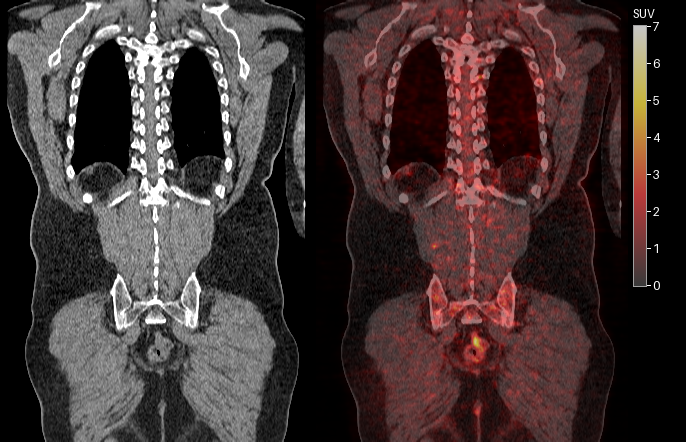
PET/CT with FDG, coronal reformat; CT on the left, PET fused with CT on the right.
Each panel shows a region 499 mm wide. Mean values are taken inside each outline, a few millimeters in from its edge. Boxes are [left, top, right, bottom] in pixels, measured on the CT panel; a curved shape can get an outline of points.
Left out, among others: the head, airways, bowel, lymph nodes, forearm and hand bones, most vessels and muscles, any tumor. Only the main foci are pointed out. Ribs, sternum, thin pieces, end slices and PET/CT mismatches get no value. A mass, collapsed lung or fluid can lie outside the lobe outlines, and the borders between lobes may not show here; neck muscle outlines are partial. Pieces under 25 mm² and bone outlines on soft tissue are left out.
The plane lies in the back part of the trunk.
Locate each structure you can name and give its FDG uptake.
[{"structure": "liver", "location": "[87, 169, 92, 173]"}, {"structure": "lower lobe of the left lung", "location": "[171, 51, 223, 166]", "uptake": "mean SUV 0.7"}, {"structure": "lower lobe of the right lung", "location": "[71, 66, 130, 173]", "uptake": "mean SUV 0.5"}, {"structure": "upper lobe of the right lung", "location": "[84, 41, 123, 83]", "uptake": "mean SUV 0.5"}, {"structure": "left paraspinal muscles", "location": "[159, 195, 210, 301] and [157, 0, 179, 40]", "uptake": "mean SUV 0.9"}, {"structure": "right paraspinal muscles", "location": "[99, 195, 153, 301] and [124, 0, 149, 38]", "uptake": "mean SUV 0.8"}, {"structure": "left gluteus maximus", "location": "[183, 290, 270, 441]", "uptake": "mean SUV 0.7"}, {"structure": "right gluteus maximus", "location": "[51, 292, 140, 441]", "uptake": "mean SUV 0.7"}, {"structure": "left iliac bone", "location": "[181, 272, 199, 327]", "uptake": "mean SUV 2.1"}, {"structure": "right iliac bone", "location": "[110, 273, 130, 329]", "uptake": "mean SUV 1.9"}, {"structure": "sacrum", "location": "outline 155,294 159,302 177,302 178,306 185,311 187,325 180,323 167,310 155,302 141,310 132,323 124,327 124,313 128,313 133,308 134,302 149,302 and [145, 311, 165, 323]", "uptake": "mean SUV 1.9"}, {"structure": "left scapula", "location": "outline 203,4 203,5 206,7 218,7 219,6 221,6 222,4 225,4 226,6 226,8 225,8 224,10 222,11 220,15 220,18 221,19 221,21 222,22 224,22 223,25 224,26 228,26 229,28 232,28 232,29 234,30 234,33 235,35 237,37 237,40 238,41 238,53 240,57 241,58 243,58 245,63 247,64 248,66 248,72 244,80 244,79 242,78 242,77 240,76 239,74 239,71 240,70 240,64 239,63 239,60 238,59 238,45 236,42 236,39 235,37 233,36 229,31 227,31 227,30 225,29 224,27 222,27 222,24 221,22 219,20 218,17 216,16 215,14 213,14 212,12 208,12 207,10 204,10 203,8", "uptake": "mean SUV 1.1"}, {"structure": "right scapula", "location": "outline 86,4 97,4 97,6 88,10 82,20 75,23 72,29 63,37 59,47 59,61 55,65 49,66 50,54 57,50 65,30 85,12", "uptake": "mean SUV 1.0"}, {"structure": "vertebrae (parts of 18 levels)", "location": "[152, 0, 156, 1] and [151, 11, 154, 18] and [150, 22, 154, 31] and [129, 26, 131, 33] and [145, 34, 156, 44] and [129, 37, 172, 57] and [133, 56, 147, 70] and [152, 58, 168, 72] and [136, 69, 143, 81] and [154, 69, 161, 81] and [140, 88, 143, 100] and [155, 88, 158, 98] and [155, 107, 158, 117] and [140, 109, 143, 119] and [155, 124, 160, 136] and [140, 125, 143, 134] and [140, 140, 144, 153] and [157, 140, 162, 153] and [157, 157, 164, 173] and [138, 159, 145, 173] and [140, 178, 147, 192] and [145, 178, 168, 203] and [140, 199, 144, 205] and [164, 200, 168, 205] and [153, 206, 156, 220] and [154, 230, 156, 242] and [154, 247, 158, 261] and [154, 266, 157, 274] and [154, 281, 156, 287]", "uptake": "mean SUV 1.7"}, {"structure": "right ribs", "location": "[96, 26, 118, 36] and [116, 37, 128, 44] and [83, 45, 93, 57] and [125, 52, 131, 61] and [77, 62, 83, 72] and [129, 67, 134, 78] and [72, 77, 79, 89] and [131, 84, 137, 96] and [70, 96, 76, 106] and [132, 103, 138, 115] and [69, 114, 75, 126] and [133, 120, 137, 132] and [68, 137, 72, 149] and [132, 137, 139, 149] and [131, 157, 137, 168] and [68, 167, 73, 177] and [83, 193, 91, 201] and [112, 193, 127, 203]"}, {"structure": "left ribs", "location": "[188, 30, 201, 36] and [174, 39, 190, 48] and [204, 47, 217, 57] and [169, 54, 177, 63] and [213, 62, 221, 72] and [166, 69, 172, 78] and [218, 79, 226, 89] and [161, 84, 168, 96] and [220, 94, 227, 106] and [161, 101, 168, 113] and [222, 112, 227, 123] and [161, 120, 167, 130] and [224, 131, 229, 145] and [163, 137, 169, 149] and [225, 159, 229, 171] and [166, 159, 172, 168] and [216, 185, 223, 198] and outline 173,185 178,187 185,195 187,193 194,199 206,199 208,200 208,203 200,203 199,201 190,199 187,196 179,196 178,194 175,194 171,188"}]
Further areas of uptake in the abdomen or pelvis: [157, 337, 162, 345]; SUV up to 5.9 here.